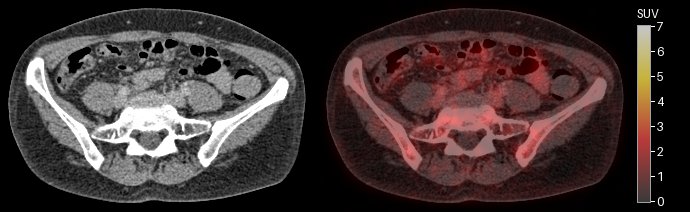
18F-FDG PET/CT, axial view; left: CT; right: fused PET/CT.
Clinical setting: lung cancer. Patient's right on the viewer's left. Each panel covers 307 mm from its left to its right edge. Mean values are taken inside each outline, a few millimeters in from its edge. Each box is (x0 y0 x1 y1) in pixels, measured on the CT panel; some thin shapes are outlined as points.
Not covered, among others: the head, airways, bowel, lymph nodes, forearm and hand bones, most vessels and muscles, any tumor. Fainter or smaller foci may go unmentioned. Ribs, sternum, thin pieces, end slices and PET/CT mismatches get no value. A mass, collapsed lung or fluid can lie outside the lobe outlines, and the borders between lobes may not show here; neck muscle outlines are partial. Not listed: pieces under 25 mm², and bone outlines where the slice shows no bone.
Pelvis.
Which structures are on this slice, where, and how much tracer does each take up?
[{"structure": "left iliac artery", "location": "(180 83 187 93)"}, {"structure": "right iliac artery", "location": "(119 86 127 94)"}, {"structure": "left iliac vein", "location": "(168 91 185 107)"}, {"structure": "right iliac vein", "location": "(114 94 125 107)"}, {"structure": "left deep back muscles", "location": "(156 154 196 182)", "uptake": "SUVmean 0.6"}, {"structure": "right deep back muscles", "location": "(105 151 145 184)", "uptake": "SUVmean 0.7"}, {"structure": "right gluteus maximus", "location": "(73 159 82 164)"}, {"structure": "left gluteus medius", "location": "outline 273,103 276,105 275,114 252,141 235,150 222,151 226,138 248,118", "uptake": "SUVmean 0.5"}, {"structure": "right gluteus medius", "location": "outline 33,92 58,115 81,150 63,144 48,130 34,105", "uptake": "SUVmean 0.7"}, {"structure": "left psoas", "location": "(185 83 219 110)", "uptake": "SUVmean 0.8"}, {"structure": "left iliacus", "location": "(216 102 252 117)"}, {"structure": "right psoas", "location": "(83 83 113 111)", "uptake": "SUVmean 0.5"}, {"structure": "right iliacus", "location": "outline 51,91 55,91 60,97 72,103 89,121 85,124 77,121 75,117 63,110 57,104"}, {"structure": "left ilium", "location": "outline 280,77 287,80 284,97 233,128 222,140 212,161 203,167 197,154 200,146 210,139 214,123 235,117 255,105 267,96", "uptake": "SUVmean 1.6"}, {"structure": "right ilium", "location": "outline 37,55 42,58 48,93 66,114 84,126 90,141 102,155 104,159 98,168 86,159 76,135 53,106 26,82 29,63", "uptake": "SUVmean 1.4"}, {"structure": "sacrum", "location": "(91 103 210 165)", "uptake": "SUVmean 1.6"}]